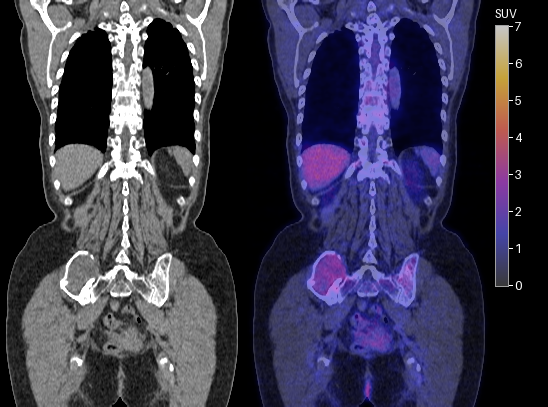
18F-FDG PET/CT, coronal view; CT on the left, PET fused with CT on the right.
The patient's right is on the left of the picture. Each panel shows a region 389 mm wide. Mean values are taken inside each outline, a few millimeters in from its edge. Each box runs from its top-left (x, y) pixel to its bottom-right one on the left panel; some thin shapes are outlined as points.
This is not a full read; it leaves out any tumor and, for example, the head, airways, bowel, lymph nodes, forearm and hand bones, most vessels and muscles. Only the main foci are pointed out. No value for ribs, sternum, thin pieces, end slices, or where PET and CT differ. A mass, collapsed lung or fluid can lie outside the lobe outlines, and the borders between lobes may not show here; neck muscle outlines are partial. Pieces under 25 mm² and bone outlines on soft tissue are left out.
The plane lies in the back part of the trunk.
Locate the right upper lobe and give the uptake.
At (64, 26) to (110, 68); SUVmean about 0.5.
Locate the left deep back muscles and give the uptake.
At (130, 178) to (163, 260) and (128, 0) to (143, 16); SUVmean about 0.9.
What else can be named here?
Left ribs: (160, 9) to (164, 12) and (143, 17) to (150, 25) and (177, 26) to (186, 35) and (142, 34) to (146, 38) and (187, 43) to (194, 53) and (138, 47) to (142, 57) and (137, 58) to (141, 70) and (191, 60) to (197, 70) and (195, 77) to (199, 85) and (137, 77) to (139, 83) and (136, 92) to (138, 98) and (195, 94) to (199, 104) and (137, 107) to (140, 113) and (194, 111) to (197, 121) and (136, 118) to (141, 128) and (195, 131) to (199, 142) and (138, 139) to (143, 145) and (194, 156) to (197, 166) and (143, 161) to (151, 172) and (189, 176) to (194, 185) and (178, 197) to (183, 205)
Right gluteus maximus: (24, 272) to (81, 406); SUVmean about 0.6
Left lower lobe: (143, 51) to (194, 153); SUVmean about 0.5
Aorta: (141, 66) to (153, 112); SUVmean about 1.7
Right scapula: outline (31, 0) (49, 0) (46, 12) (50, 22) (56, 28) (62, 28) (67, 23) (70, 24) (65, 29) (58, 31) (51, 43) (48, 66) (48, 76) (51, 81) (49, 87) (46, 73) (52, 36) (40, 13) (36, 8) (32, 7); SUVmean about 0.9
Right clavicle: (57, 0) to (70, 3)
Right deep back muscles: (80, 182) to (122, 265) and (101, 0) to (119, 20); SUVmean about 0.8
Right ilium: (59, 249) to (92, 305); SUVmean about 2.2
Left gluteus maximus: (160, 278) to (213, 406); SUVmean about 0.6
Left ischium: (159, 356) to (166, 365)
Left gluteus medius: (170, 259) to (187, 290); SUVmean about 0.7
Liver: (55, 144) to (102, 190); SUVmean about 2.7
Vertebrae (parts of 17 levels): (120, 2) to (128, 10) and (140, 6) to (145, 10) and (104, 11) to (108, 16) and (118, 13) to (134, 23) and (129, 21) to (143, 35) and (109, 23) to (125, 37) and (115, 36) to (124, 44) and (132, 36) to (138, 44) and (118, 45) to (122, 57) and (132, 49) to (136, 63) and (116, 64) to (125, 78) and (127, 64) to (136, 80) and (115, 79) to (136, 93) and (113, 94) to (136, 108) and (113, 109) to (138, 121) and (114, 122) to (136, 134) and (113, 137) to (119, 151) and (130, 137) to (138, 153) and (109, 154) to (141, 177) and (111, 171) to (114, 181) and (137, 173) to (141, 181) and (121, 182) to (128, 194) and (123, 199) to (127, 213) and (121, 216) to (127, 232) and (121, 233) to (129, 248) and (115, 249) to (129, 263); SUVmean about 1.7
Left clavicle: (175, 0) to (181, 3)
Left scapula: outline (205, 0) (210, 1) (208, 2) (205, 16) (200, 24) (200, 33) (204, 41) (205, 56) (205, 76) (204, 78) (201, 78) (201, 73) (203, 72) (204, 65) (203, 43) (198, 28) (193, 23) (189, 22) (187, 15) (189, 15) (193, 19) (197, 17) (205, 5); SUVmean about 0.9
Left upper lobe: (145, 19) to (187, 53); SUVmean about 0.5
Left ilium: (148, 253) to (171, 307); SUVmean about 1.9
Spleen: (167, 146) to (191, 175); SUVmean about 1.7
Sacrum: outline (123, 266) (127, 266) (131, 272) (135, 272) (137, 278) (143, 276) (145, 282) (152, 289) (150, 301) (145, 299) (132, 286) (125, 275) and outline (117, 264) (120, 267) (117, 268) (110, 284) (92, 301) (90, 299) (92, 295) (90, 287) (99, 276) (105, 276) (106, 272) and (109, 283) to (131, 295); SUVmean about 1.6
Right ischium: (71, 356) to (81, 365)
Right lower lobe: (55, 60) to (111, 151); SUVmean about 0.6
Right ribs: (100, 23) to (108, 29) and (69, 34) to (78, 44) and (109, 36) to (113, 40) and (112, 47) to (116, 53) and (60, 53) to (67, 63) and (112, 58) to (117, 70) and (56, 69) to (62, 78) and (113, 71) to (116, 83) and (51, 86) to (56, 95) and (112, 88) to (114, 97) and (51, 99) to (56, 110) and (49, 114) to (55, 125) and (110, 118) to (114, 127) and (49, 135) to (53, 145) and (107, 139) to (112, 145) and (49, 156) to (53, 166) and (99, 163) to (107, 175) and (54, 180) to (58, 188) and (64, 199) to (70, 203)